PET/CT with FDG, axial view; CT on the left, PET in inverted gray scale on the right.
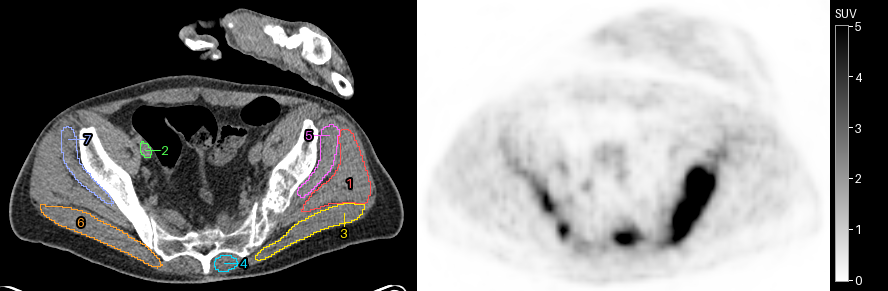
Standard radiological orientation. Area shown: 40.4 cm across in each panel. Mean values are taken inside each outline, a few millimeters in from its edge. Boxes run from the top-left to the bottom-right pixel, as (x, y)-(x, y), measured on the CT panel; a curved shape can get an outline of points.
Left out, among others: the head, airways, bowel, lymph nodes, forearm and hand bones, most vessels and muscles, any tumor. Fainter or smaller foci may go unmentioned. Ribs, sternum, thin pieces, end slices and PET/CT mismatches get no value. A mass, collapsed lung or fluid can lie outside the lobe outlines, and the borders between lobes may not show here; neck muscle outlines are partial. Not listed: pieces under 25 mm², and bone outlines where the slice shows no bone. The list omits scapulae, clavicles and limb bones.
Pelvis.
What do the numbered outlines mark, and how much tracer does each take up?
1: left gluteus medius, SUVmean about 0.7
2: right iliac vein
3: left gluteus maximus, SUVmean about 0.7
4: left deep back muscles, SUVmean about 0.8
5: left gluteus minimus, SUVmean about 1.0
6: right gluteus maximus, SUVmean about 0.6
7: right gluteus minimus, SUVmean about 0.7
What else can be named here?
Left iliac artery: (257, 140)-(262, 148)
Right iliac artery: (135, 135)-(142, 142)
Left iliac vein: (249, 144)-(260, 163)
Right deep back muscles: (174, 257)-(199, 272); SUVmean about 0.8
Right gluteus medius: outline (49, 135) (57, 136) (60, 166) (68, 179) (109, 212) (119, 216) (119, 220) (82, 205) (38, 202) (32, 181) (41, 144); SUVmean about 0.8
Left iliopsoas: (261, 104)-(316, 160); SUVmean about 0.7
Right iliopsoas: (81, 113)-(137, 171); SUVmean about 0.7
Left hip bone: outline (306, 120) (310, 120) (317, 130) (313, 168) (291, 193) (288, 205) (282, 211) (271, 213) (267, 234) (259, 245) (255, 245) (255, 223) (271, 186) (272, 170) (294, 148); SUVmean about 1.8 away from the focus
Right hip bone: outline (87, 127) (96, 132) (106, 154) (130, 176) (137, 203) (150, 221) (151, 240) (144, 242) (141, 239) (114, 198) (84, 168) (80, 132); SUVmean about 1.6 away from the foci
Sacrum: outline (254, 206) (253, 245) (243, 257) (236, 252) (218, 252) (204, 271) (201, 261) (190, 254) (164, 260) (155, 251) (152, 220) (171, 237) (182, 238) (191, 232) (208, 230) (230, 235) (246, 222); SUVmean about 2.2
Increased uptake in the left hip bone covers (254, 167)-(297, 242) (peak over SUV 5, where the scale ends). Focal uptake in the right hip bone, at (143, 225)-(150, 235): peak over SUV 5, where the scale ends. There is a focus of increased uptake in the right hip bone (peak over SUV 5, where the scale ends), at (126, 193)-(135, 210).